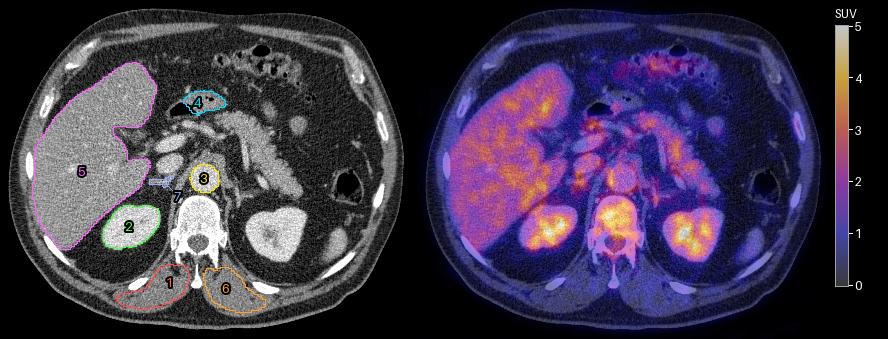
18F-FDG PET/CT, transverse slice; CT on the left, PET fused with CT on the right.
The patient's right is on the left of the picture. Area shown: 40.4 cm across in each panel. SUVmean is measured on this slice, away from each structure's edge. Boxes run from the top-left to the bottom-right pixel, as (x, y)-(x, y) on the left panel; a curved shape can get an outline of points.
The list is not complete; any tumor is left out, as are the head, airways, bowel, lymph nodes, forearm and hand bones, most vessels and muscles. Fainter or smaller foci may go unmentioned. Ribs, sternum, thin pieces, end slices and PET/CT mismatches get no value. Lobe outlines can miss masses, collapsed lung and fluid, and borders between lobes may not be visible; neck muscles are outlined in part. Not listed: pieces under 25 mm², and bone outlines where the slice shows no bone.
Abdomen.
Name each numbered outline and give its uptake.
1: right paraspinal muscles, mean SUV 0.7
2: right kidney, mean SUV 3.2
3: aorta, mean SUV 2.1
4: stomach with its contents, mean SUV 1.1
5: liver, mean SUV 2.3
6: left paraspinal muscles, mean SUV 0.8
7: right adrenal
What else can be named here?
Left adrenal: (234, 187)-(253, 206)
Left kidney: (245, 208)-(305, 261); mean SUV 3.1
Pancreas: outline (235, 111) (254, 117) (270, 133) (276, 158) (287, 162) (291, 176) (301, 185) (301, 196) (289, 196) (272, 187) (262, 171) (255, 167) (249, 148) (235, 131) (217, 123) (215, 117) (219, 114); mean SUV 2.1
Spleen: (320, 228)-(347, 261)
IVC: (157, 154)-(182, 173); mean SUV 2.2
Portal or splenic vein: (154, 134)-(184, 152) and (257, 176)-(268, 189); mean SUV 1.6
Vertebrae (parts of two levels): (175, 196)-(222, 264) and (192, 267)-(200, 287); mean SUV 2.9 away from the focus
Right ribs: (40, 96)-(53, 116) and (26, 154)-(31, 178) and (45, 237)-(68, 264) and (171, 238)-(175, 248) and (128, 277)-(147, 289)
Left ribs: (377, 113)-(387, 139) and (374, 185)-(382, 207) and (220, 237)-(226, 247) and (323, 254)-(353, 276) and (252, 282)-(276, 293)
Increased uptake in or close to the left kidney lies at (261, 225)-(281, 250) and (285, 227)-(290, 233); brightest of these: peak above the display maximum of SUV 5. On PET there is increased uptake at (125, 218)-(148, 239), in or next to the right kidney (peak above the display maximum of SUV 5).
There is a focus of increased uptake in the spine (SUV up to 4.8 here), at (184, 210)-(208, 225).